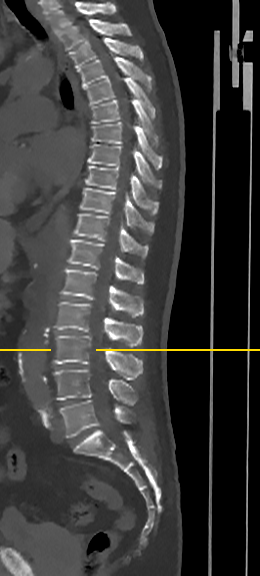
Sagittal CT along the spine; the yellow line, broken over the vertebra, marks the level of the next picture.
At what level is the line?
The line crosses the L3 vertebral body.
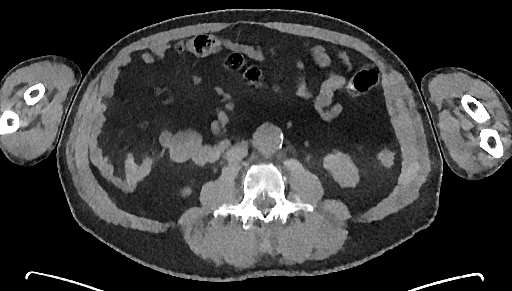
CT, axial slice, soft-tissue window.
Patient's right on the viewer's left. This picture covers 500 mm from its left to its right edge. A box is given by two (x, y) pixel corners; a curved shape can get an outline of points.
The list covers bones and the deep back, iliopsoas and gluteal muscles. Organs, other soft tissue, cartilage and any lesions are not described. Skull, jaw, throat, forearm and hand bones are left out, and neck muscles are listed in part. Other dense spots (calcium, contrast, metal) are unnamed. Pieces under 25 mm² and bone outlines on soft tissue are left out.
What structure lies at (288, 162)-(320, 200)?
Left psoas muscle.
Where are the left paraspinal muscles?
At (272, 212)-(342, 260).
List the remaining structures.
Right psoas muscle: (200, 167)-(237, 206)
Right paraspinal muscles: (189, 218)-(260, 264)
L3: outline (253, 166) (274, 166) (283, 181) (284, 199) (292, 204) (307, 204) (312, 209) (295, 209) (284, 217) (275, 212) (268, 222) (254, 212) (244, 220) (234, 212) (213, 216) (213, 212) (222, 206) (237, 206) (242, 202) (245, 174)